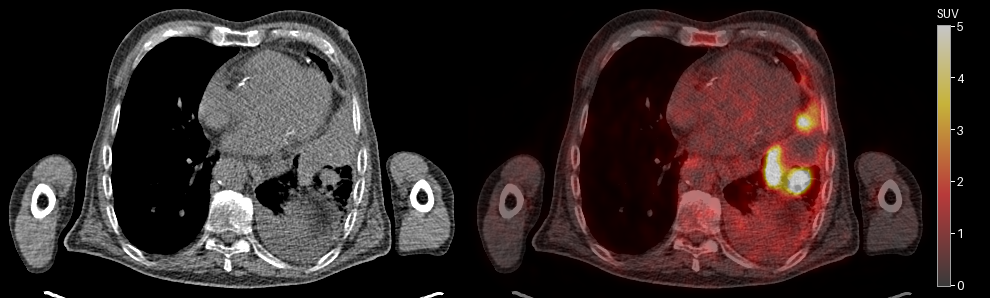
18F-FDG PET/CT, transverse slice; left: CT; right: fused PET/CT.
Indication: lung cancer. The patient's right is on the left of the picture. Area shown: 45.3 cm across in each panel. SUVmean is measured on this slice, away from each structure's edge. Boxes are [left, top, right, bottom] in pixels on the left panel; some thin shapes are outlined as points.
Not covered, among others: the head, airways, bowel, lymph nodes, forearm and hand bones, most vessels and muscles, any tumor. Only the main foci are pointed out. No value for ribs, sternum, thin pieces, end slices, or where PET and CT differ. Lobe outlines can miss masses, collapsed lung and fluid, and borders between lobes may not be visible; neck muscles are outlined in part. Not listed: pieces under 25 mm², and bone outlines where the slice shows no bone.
The slice passes through the chest.
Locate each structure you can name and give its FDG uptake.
Left lower lobe [256, 178, 302, 257] and [279, 171, 295, 187] and [336, 189, 347, 205]: SUVmean 0.9. Right lower lobe [112, 139, 215, 254]: SUVmean 0.3. The right middle lobe is at [112, 49, 236, 165], SUVmean 0.3. The left upper lobe is at [309, 55, 330, 80] and [345, 180, 350, 195]. Right upper lobe at [155, 38, 236, 60]. The myocardium is at outline 302,67 319,70 327,78 332,87 332,100 318,131 301,143 289,143 289,138 304,132 316,118 322,98 319,82 310,75 303,75 282,97 269,97 268,92 289,73, SUVmean 0.8. The left atrium is at [223, 118, 287, 154], SUVmean 0.9. Right atrium, [197, 69, 230, 129], SUVmean 0.8. Left ventricle [259, 76, 321, 138]: SUVmean 0.9. The right ventricle is at [242, 50, 301, 89], SUVmean 0.8. Aorta [214, 158, 247, 188] and [231, 89, 250, 108]: SUVmean 1.0. The left deep back muscles are at [234, 255, 271, 274], SUVmean 0.5. Right deep back muscles [185, 252, 221, 268]: SUVmean 0.6. The left humerus is at [410, 180, 433, 212], SUVmean 0.2. Right humerus [31, 184, 54, 219]: SUVmean 0.3. The sternum is at [219, 28, 252, 45]. The vertebrae (parts of three levels) are at [208, 192, 251, 234] and [239, 239, 245, 245] and [206, 241, 248, 257] and [225, 259, 230, 271], SUVmean 1.1. Right ribs at [133, 56, 141, 65] and [112, 106, 119, 134] and [103, 146, 111, 168] and [103, 176, 111, 197] and [108, 206, 117, 231] and [201, 229, 209, 240] and [125, 245, 146, 262]. Left ribs at [353, 99, 359, 132] and [358, 150, 365, 172] and [354, 180, 363, 205] and [345, 211, 355, 235] and outline 248,230 268,253 284,265 277,265 263,258 256,251 248,237 and [311, 248, 339, 270].
A focus of increased uptake lies in the chest, left of the midline, at [296, 145, 344, 193]; peak above SUV 5, the top of the scale. A focus of increased uptake lies in the chest, left of the midline, next to the myocardium and a left rib, at [328, 107, 349, 131]; peak above SUV 5, the top of the scale.